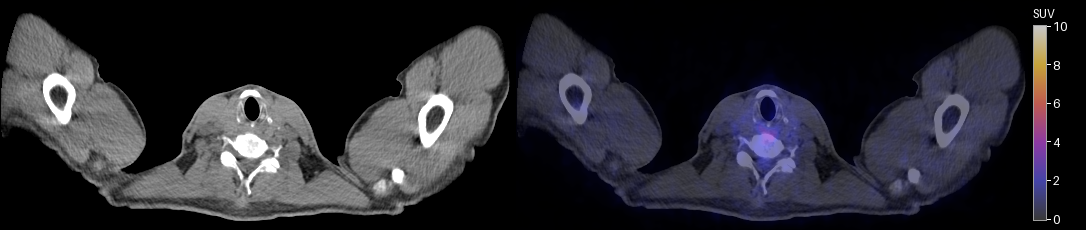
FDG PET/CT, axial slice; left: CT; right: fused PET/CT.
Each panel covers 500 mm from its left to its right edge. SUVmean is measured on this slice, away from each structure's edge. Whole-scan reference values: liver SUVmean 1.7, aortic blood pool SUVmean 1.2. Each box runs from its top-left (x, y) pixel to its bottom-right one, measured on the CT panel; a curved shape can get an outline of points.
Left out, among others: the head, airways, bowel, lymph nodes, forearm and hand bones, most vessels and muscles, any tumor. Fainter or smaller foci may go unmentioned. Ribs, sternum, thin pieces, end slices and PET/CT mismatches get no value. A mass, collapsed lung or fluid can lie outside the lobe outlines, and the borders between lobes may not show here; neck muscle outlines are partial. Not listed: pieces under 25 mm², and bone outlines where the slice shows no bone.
Lower neck.
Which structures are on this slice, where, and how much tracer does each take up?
Outlined structures:
- Left deep back muscles (part): (252, 174) to (277, 198); SUVmean about 0.5
- Right deep back muscles (part): (208, 166) to (233, 193); SUVmean about 0.6
- Left clavicle: (376, 182) to (383, 189)
- Left humerus: (418, 93) to (452, 148); SUVmean about 0.5
- Right humerus: (43, 72) to (74, 124); SUVmean about 0.6
- Left scapula: (392, 169) to (404, 183)
- Cervical vertebrae (parts of two levels): (223, 134) to (267, 156) and (272, 146) to (280, 156) and (221, 152) to (234, 161) and (268, 158) to (279, 167) and outline (224, 160) (236, 163) (244, 178) (247, 178) (264, 162) (276, 170) (257, 171) (248, 183) (249, 193) (248, 188) (241, 182) (237, 169) (230, 165) (224, 165) (221, 162); SUVmean about 2.0